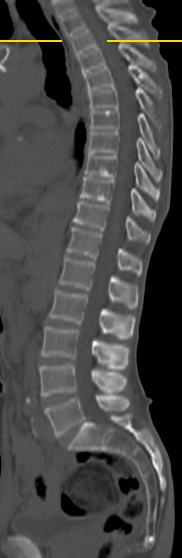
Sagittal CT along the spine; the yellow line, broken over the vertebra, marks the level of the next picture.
The line runs through the body of T3.
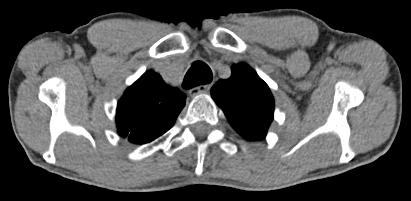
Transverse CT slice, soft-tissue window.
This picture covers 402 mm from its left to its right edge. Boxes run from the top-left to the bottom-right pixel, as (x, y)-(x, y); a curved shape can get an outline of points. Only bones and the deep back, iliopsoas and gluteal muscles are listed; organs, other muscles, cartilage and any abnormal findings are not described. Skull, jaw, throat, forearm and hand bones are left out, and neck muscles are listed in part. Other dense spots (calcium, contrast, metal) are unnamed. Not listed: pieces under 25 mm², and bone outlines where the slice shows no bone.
T3 vertebra at (184, 94)-(217, 124) and (195, 143)-(208, 173) and (210, 134)-(222, 142). Part of T4: (164, 129)-(194, 154) and (221, 143)-(235, 153) and (209, 131)-(220, 137). The left 1st rib is at (257, 70)-(276, 88). The left 2nd rib is at (275, 111)-(283, 123). Left 3rd rib at (267, 134)-(275, 147). The right 1st rib is at (126, 68)-(144, 84). Right 2nd rib at (106, 101)-(115, 119). The right 3rd rib is at (106, 131)-(118, 143). Right 4th rib at outline (181, 119) (181, 129) (167, 143) (142, 157) (130, 157) (136, 149) (154, 142) (156, 138) (160, 140) (179, 125). Left clavicle: (213, 28)-(246, 51). Right clavicle: (146, 33)-(186, 57). The left scapula is at outline (342, 80) (353, 82) (363, 93) (361, 102) (351, 107) (345, 117) (353, 156) (341, 161) (339, 137) (332, 132) (321, 132) (281, 157) (325, 122) (332, 108) (335, 86). The right scapula is at outline (52, 77) (65, 83) (65, 108) (69, 120) (89, 133) (95, 147) (83, 135) (65, 131) (56, 138) (54, 161) (49, 162) (44, 158) (44, 152) (50, 144) (52, 112) (38, 93) (41, 85). Left deep back muscles: (206, 148)-(238, 170). Right deep back muscles at (161, 148)-(194, 170).